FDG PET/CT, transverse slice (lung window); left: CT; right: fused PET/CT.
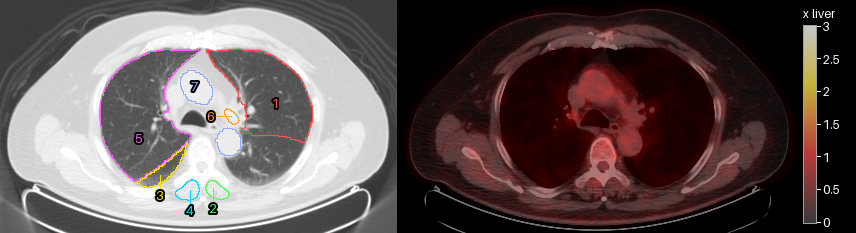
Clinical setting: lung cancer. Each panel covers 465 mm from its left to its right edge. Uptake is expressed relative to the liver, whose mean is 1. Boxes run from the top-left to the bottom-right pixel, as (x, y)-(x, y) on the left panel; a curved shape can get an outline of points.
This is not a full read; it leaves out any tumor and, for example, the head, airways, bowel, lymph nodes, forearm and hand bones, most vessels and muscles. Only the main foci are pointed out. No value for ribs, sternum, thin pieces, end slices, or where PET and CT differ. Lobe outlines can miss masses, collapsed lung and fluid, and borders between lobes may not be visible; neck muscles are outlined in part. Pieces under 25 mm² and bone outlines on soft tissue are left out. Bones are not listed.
Chest.
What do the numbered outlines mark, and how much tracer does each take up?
1: left upper lobe, mean uptake 0.2 times the liver's
2: left deep back muscles, mean uptake 0.4 times the liver's
3: right lower lobe
4: right deep back muscles, mean uptake 0.4 times the liver's
5: right upper lobe, mean uptake 0.3 times the liver's
6: pulmonary artery
7: aorta, mean uptake 0.8 times the liver's
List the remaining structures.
Left lower lobe: (224, 134)-(304, 186); mean uptake 0.3 times the liver's